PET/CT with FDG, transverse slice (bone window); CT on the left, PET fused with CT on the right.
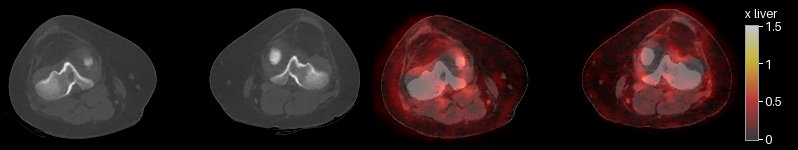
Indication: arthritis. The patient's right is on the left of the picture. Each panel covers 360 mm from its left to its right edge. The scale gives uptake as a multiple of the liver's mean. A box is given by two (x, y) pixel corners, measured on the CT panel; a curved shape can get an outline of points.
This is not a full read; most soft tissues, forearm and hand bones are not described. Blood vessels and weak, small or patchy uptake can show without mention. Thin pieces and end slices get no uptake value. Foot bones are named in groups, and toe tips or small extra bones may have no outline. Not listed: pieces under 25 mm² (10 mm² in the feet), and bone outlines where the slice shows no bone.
At or near the knees.
Left femur at (268, 44)-(283, 64). Right femur at (81, 51)-(94, 62). Left tibia, (268, 48)-(330, 90), mean uptake 0.2 times the liver's. Right tibia, (33, 53)-(97, 101), mean uptake 0.2 times the liver's.